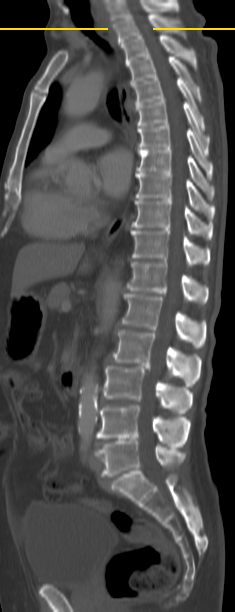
The yellow line on this side view shows where the following axial slice lies.
Level: T2.
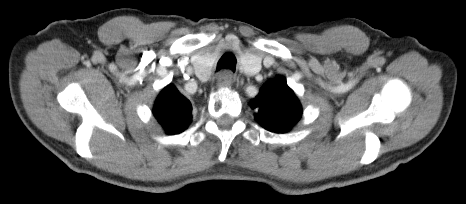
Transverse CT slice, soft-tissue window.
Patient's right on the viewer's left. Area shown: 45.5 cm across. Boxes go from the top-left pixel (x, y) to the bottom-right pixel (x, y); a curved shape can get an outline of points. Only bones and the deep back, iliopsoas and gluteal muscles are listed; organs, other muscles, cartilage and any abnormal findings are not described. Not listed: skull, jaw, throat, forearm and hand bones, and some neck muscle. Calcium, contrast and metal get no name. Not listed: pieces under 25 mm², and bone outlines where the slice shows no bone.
[{"structure": "T2 vertebra", "location": "(208, 89) to (241, 116) and outline (240, 126) (244, 126) (244, 128) (232, 138) (224, 159) (220, 160) (222, 141) (216, 134) (208, 131) (207, 127) (214, 129) (216, 127) (220, 132) (225, 130) (229, 132) (233, 127)"}, {"structure": "part of T3", "location": "(244, 130) to (258, 143) and (191, 133) to (203, 143) and (207, 123) to (216, 128) and (233, 121) to (243, 126)"}, {"structure": "left 1st rib", "location": "(287, 78) to (303, 96)"}, {"structure": "left 2nd rib", "location": "(304, 106) to (318, 123)"}, {"structure": "left 3rd rib", "location": "(255, 126) to (309, 142)"}, {"structure": "right 1st rib", "location": "(154, 73) to (172, 89)"}, {"structure": "right 2nd rib", "location": "(137, 106) to (150, 122)"}, {"structure": "right 3rd rib", "location": "(159, 120) to (203, 143)"}, {"structure": "left clavicle", "location": "(253, 39) to (291, 58)"}, {"structure": "right clavicle", "location": "(168, 33) to (213, 54)"}, {"structure": "left humerus", "location": "(376, 78) to (411, 116)"}, {"structure": "right humerus", "location": "(59, 83) to (77, 94)"}, {"structure": "left scapula", "location": "outline (375, 95) (394, 118) (372, 126) (371, 131) (379, 140) (380, 149) (371, 161) (363, 163) (361, 159) (366, 147) (363, 132) (358, 129) (337, 137) (341, 131) (340, 122) (366, 110)"}, {"structure": "right scapula", "location": "outline (76, 85) (124, 139) (106, 130) (95, 129) (88, 141) (89, 157) (82, 156) (75, 146) (75, 135) (82, 118) (66, 110) (58, 100) (58, 95)"}, {"structure": "left deep back muscles", "location": "(231, 138) to (263, 162)"}, {"structure": "right deep back muscles", "location": "(190, 135) to (219, 162)"}]